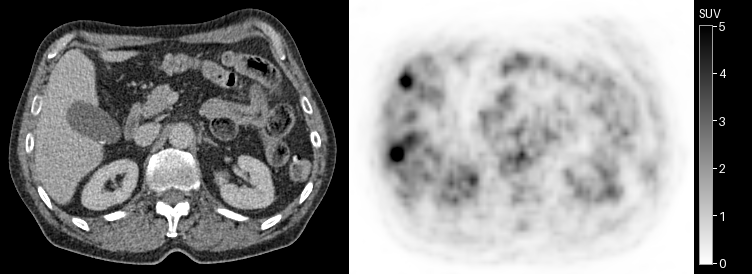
[18F]FDG PET/CT, axial slice; left: CT; right: PET, darker meaning more uptake.
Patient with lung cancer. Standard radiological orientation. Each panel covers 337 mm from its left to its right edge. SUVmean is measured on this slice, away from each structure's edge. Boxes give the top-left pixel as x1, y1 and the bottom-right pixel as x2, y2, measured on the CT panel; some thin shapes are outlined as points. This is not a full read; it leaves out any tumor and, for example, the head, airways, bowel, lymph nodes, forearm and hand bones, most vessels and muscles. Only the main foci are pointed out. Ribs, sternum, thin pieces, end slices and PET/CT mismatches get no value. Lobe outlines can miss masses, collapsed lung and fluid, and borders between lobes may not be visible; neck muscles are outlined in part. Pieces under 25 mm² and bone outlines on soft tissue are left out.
Abdomen.
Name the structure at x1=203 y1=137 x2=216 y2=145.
Left adrenal.
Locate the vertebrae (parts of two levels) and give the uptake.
At x1=147 y1=148 x2=194 y2=174 and x1=156 y1=202 x2=161 y2=210 and x1=159 y1=204 x2=186 y2=237; mean SUV 1.4.
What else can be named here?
Right ribs: x1=32 y1=94 x2=40 y2=113 and x1=26 y1=133 x2=33 y2=150 and x1=38 y1=186 x2=50 y2=207 and x1=103 y1=212 x2=123 y2=219 and x1=72 y1=217 x2=88 y2=229
Gallbladder: x1=68 y1=102 x2=119 y2=141; mean SUV 1.0, below the liver
Right paraspinal muscles: x1=95 y1=214 x2=165 y2=249; mean SUV 0.7
IVC: x1=134 y1=122 x2=159 y2=145; mean SUV 1.6, below the liver
Liver: x1=35 y1=50 x2=102 y2=204 and x1=100 y1=51 x2=136 y2=61; mean SUV 1.9
Left paraspinal muscles: x1=181 y1=211 x2=250 y2=247; mean SUV 0.7
Left ribs: x1=302 y1=96 x2=311 y2=112 and x1=311 y1=131 x2=319 y2=145 and x1=300 y1=182 x2=311 y2=201 and x1=218 y1=210 x2=248 y2=219 and x1=262 y1=214 x2=281 y2=229
Right kidney: x1=81 y1=159 x2=137 y2=209; mean SUV 2.1, similar to the liver
Left kidney: x1=215 y1=156 x2=273 y2=209; mean SUV 2.1, similar to the liver
Pancreas: x1=132 y1=85 x2=170 y2=116; mean SUV 2.2, above the liver
Aorta: x1=169 y1=122 x2=194 y2=147; mean SUV 1.6, below the liver
There is also increased uptake at x1=41 y1=145 x2=55 y2=161 and x1=51 y1=74 x2=62 y2=87 (highest among them: peak above the display maximum of SUV 5).